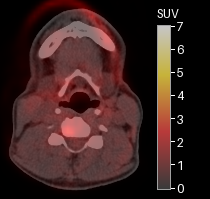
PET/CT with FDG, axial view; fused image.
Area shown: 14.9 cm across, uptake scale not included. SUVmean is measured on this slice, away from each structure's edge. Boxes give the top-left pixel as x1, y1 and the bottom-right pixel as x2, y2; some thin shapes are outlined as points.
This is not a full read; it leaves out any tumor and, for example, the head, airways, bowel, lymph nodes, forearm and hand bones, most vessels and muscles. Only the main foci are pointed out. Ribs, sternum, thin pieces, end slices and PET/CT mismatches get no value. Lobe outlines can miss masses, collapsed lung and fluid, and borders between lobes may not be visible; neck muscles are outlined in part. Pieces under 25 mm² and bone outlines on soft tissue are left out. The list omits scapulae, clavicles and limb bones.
Level of the middle cervical spine.
Structures:
- Cervical vertebrae (parts of two levels): x1=64 y1=118 x2=88 y2=137 and x1=61 y1=124 x2=68 y2=135 and x1=100 y1=125 x2=106 y2=130 and x1=49 y1=133 x2=65 y2=144 and x1=89 y1=136 x2=100 y2=143 and x1=89 y1=142 x2=102 y2=147